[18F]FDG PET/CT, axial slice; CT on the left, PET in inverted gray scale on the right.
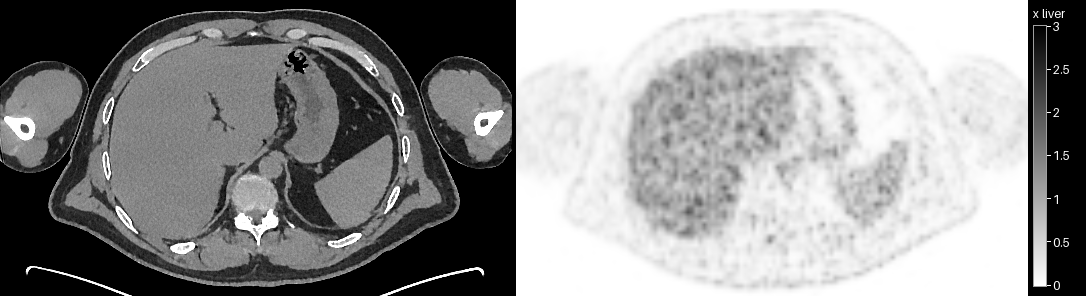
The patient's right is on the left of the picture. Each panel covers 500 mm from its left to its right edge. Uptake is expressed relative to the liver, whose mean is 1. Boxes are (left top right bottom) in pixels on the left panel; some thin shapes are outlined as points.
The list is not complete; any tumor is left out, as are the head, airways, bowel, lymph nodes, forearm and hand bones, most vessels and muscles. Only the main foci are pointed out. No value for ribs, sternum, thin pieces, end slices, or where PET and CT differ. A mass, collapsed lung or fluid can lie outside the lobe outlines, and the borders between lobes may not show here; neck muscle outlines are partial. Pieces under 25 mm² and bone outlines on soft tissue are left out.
Abdomen.
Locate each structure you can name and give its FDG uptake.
On this slice:
- Liver: (110 43 292 238); here 1.0 times the whole liver's mean
- Spleen: (316 135 393 227); mean uptake 0.7 times the liver's
- Stomach: (278 47 338 160); mean uptake 0.5 times the liver's
- Aorta: (259 155 281 177); mean uptake 0.8 times the liver's
- Inferior vena cava: (221 149 243 165); mean uptake 0.9 times the liver's
- Portal and splenic vein: (210 123 221 131)
- Left deep back muscles: (263 231 325 264); mean uptake 0.2 times the liver's
- Right deep back muscles: (191 231 253 266); mean uptake 0.2 times the liver's
- Left humerus: (474 109 504 135); mean uptake 0.1 times the liver's
- Right humerus: (3 116 34 140); mean uptake 0.2 times the liver's
- Vertebrae (parts of two levels): (233 175 275 194) and (235 201 277 221) and outline 270,222 275,222 275,226 267,227 261,233 260,249 258,249 255,236 248,229 241,229 236,226 236,224 249,224 257,227
- Right ribs: (132 51 148 70) and (103 97 113 124) and (103 153 110 179) and (115 207 137 233) and (169 242 194 253)
- Left ribs: (366 56 377 75) and (392 93 404 115) and (403 136 408 161) and (385 187 399 213) and (285 218 295 228) and (328 233 360 247)